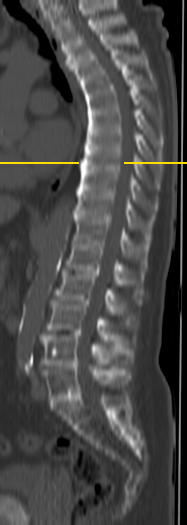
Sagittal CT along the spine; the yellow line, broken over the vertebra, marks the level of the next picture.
Level: T9.
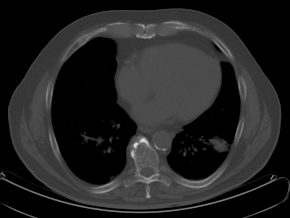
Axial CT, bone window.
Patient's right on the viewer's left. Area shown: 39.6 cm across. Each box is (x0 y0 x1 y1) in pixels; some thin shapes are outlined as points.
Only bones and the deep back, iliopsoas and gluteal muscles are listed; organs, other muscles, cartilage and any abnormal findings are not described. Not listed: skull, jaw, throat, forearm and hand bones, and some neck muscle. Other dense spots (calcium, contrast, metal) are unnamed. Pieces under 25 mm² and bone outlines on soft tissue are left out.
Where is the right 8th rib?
At (49 134 60 162).
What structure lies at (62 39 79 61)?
Right 6th rib.
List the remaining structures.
Left deep back muscles: (151 184 181 195)
Right 9th rib: (93 180 118 193)
Sternum: (138 26 153 37)
Left 9th rib: outline 220,170 223,170 214,180 202,187 186,186 175,180 177,176 188,181 202,181
Left 7th rib: (238 78 245 100)
Left 8th rib: (235 120 243 144)
Right 7th rib: (46 84 52 108)
Part of T8: (146 185 149 197)
Left 6th rib: (215 38 232 59)
T9 vertebra: (124 138 170 186)
Right deep back muscles: (116 184 143 197)